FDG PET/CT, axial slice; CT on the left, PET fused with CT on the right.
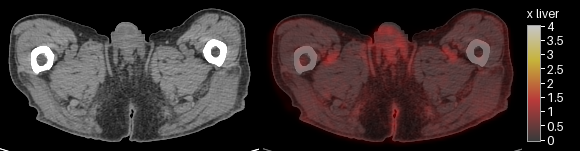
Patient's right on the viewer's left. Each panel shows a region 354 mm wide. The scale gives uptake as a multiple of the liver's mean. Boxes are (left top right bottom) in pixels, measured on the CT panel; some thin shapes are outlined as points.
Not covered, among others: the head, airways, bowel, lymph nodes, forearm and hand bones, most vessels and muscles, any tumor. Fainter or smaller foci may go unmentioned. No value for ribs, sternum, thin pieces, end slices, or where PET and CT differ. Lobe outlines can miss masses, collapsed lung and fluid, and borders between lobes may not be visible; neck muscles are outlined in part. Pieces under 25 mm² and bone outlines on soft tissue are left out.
Level of the upper thighs, below the pelvic bones.
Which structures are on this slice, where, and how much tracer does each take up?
Structures:
- Left gluteus maximus: outline 219,73 233,75 235,82 216,108 202,120 190,126 168,130 166,128 168,125 175,122 181,114 206,94 213,78; mean uptake 0.4 times the liver's
- Right gluteus maximus: outline 35,82 42,84 65,112 93,122 95,125 93,130 80,130 50,118 33,95 31,88; mean uptake 0.4 times the liver's
- Left femur: (203 39 226 65); mean uptake 0.2 times the liver's
- Right femur: (31 45 53 72); mean uptake 0.3 times the liver's